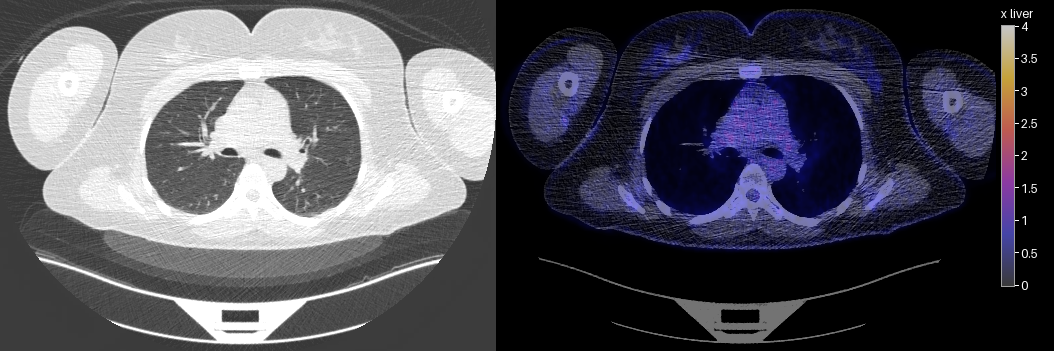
PET/CT with FDG, transverse slice (lung window); left: CT; right: fused PET/CT.
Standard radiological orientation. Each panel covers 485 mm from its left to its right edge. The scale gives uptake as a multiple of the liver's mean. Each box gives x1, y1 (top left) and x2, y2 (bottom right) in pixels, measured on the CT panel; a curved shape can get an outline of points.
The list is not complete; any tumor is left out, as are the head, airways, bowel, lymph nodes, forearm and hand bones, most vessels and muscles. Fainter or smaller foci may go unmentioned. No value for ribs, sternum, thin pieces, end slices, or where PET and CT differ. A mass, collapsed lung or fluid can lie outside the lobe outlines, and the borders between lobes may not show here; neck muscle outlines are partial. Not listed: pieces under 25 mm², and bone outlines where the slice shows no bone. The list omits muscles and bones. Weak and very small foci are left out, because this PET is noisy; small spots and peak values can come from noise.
Chest.
[{"structure": "lower lobe of the left lung", "location": "x1=271 y1=168 x2=347 y2=216", "uptake": "about 0.3 x liver"}, {"structure": "lower lobe of the right lung", "location": "x1=170 y1=158 x2=242 y2=213", "uptake": "about 0.3 x liver"}, {"structure": "upper lobe of the left lung", "location": "x1=265 y1=78 x2=359 y2=192", "uptake": "about 0.2 x liver"}, {"structure": "upper lobe of the right lung", "location": "x1=145 y1=82 x2=241 y2=204", "uptake": "about 0.2 x liver"}, {"structure": "aorta", "location": "x1=233 y1=107 x2=256 y2=127 and x1=263 y1=161 x2=285 y2=180", "uptake": "about 0.9 x liver"}, {"structure": "pulmonary artery", "location": "outline 272,97 282,98 285,102 283,128 289,147 303,159 299,167 289,161 274,141 251,147 230,144 261,127 263,102", "uptake": "about 0.9 x liver"}]